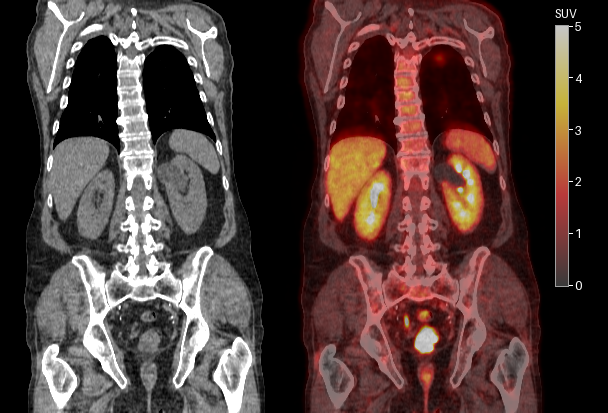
PET/CT with FDG, coronal view; left: CT; right: fused PET/CT.
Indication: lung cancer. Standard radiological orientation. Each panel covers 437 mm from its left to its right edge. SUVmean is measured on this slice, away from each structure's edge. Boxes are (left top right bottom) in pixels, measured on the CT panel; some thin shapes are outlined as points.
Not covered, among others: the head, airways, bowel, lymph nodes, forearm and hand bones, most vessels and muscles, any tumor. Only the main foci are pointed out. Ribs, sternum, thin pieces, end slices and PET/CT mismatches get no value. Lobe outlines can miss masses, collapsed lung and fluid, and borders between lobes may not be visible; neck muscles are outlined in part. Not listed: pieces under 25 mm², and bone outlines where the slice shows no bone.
The plane lies in the back part of the trunk.
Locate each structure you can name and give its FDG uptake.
Left kidney (163 155 205 233): SUVmean 2.9. The right kidney is at (77 170 113 238), SUVmean 3.4. Liver, (49 137 108 219), SUVmean 2.9. Left lower lobe (142 46 214 143): SUVmean 0.6. Right lower lobe, (53 46 119 152), SUVmean 0.7. Right upper lobe (76 37 111 66): SUVmean 0.6. Spleen (169 130 219 173): SUVmean 2.1. The left deep back muscles are at (137 14 156 38), SUVmean 0.8. Right deep back muscles, (112 11 130 36), SUVmean 0.8. Left gluteus medius, (206 255 249 333), SUVmean 0.6. The right gluteus medius is at (38 262 78 347), SUVmean 0.6. Left gluteus minimus: (203 308 215 324). The right gluteus minimus is at (80 302 87 331). Left psoas at (161 211 165 217). The left iliacus is at (183 265 186 270). Right psoas: (113 206 119 222) and (118 188 122 201). Left ilium, acetabulum and ischium, (173 246 212 387), SUVmean 0.8. The right ilium, acetabulum and ischium are at outline 81,255 87,258 98,274 103,274 103,292 108,310 102,318 102,326 108,337 117,368 125,380 124,387 118,386 116,381 103,370 100,360 93,356 84,343 84,334 90,321 89,299 79,271 71,261 73,257 80,257, SUVmean 0.9. Sacrum (104 269 181 307): SUVmean 1.3. The left femur is at (214 337 251 412), SUVmean 0.4. Right femur, (42 344 76 408), SUVmean 0.3. Left scapula, outline 187,21 188,21 188,24 190,26 190,27 191,28 193,28 193,29 194,30 196,30 196,31 197,32 204,33 205,32 207,32 208,31 208,30 209,30 210,29 210,28 212,28 213,27 213,26 213,27 214,28 215,28 215,31 216,32 215,33 215,36 214,36 213,37 213,38 208,38 207,39 205,39 202,44 202,52 203,53 203,55 204,56 204,59 205,60 205,62 207,65 207,68 208,69 208,75 207,75 207,74 206,73 206,69 205,68 205,63 203,61 203,56 202,55 202,42 199,38 199,37 198,36 197,36 197,35 196,34 195,34 195,33 194,32 192,32 191,31 190,31 190,30 187,25, SUVmean 1.0. Right scapula, outline 49,2 55,5 61,17 66,21 76,21 81,14 82,17 77,22 68,25 64,32 59,44 50,89 47,90 53,71 57,46 64,29 54,12 50,10, SUVmean 0.8. The vertebrae (parts of 16 levels) are at (131 9 135 15) and (132 23 135 29) and (127 32 137 41) and (118 39 128 48) and (135 39 150 50) and (117 56 138 73) and (117 76 139 89) and (117 88 141 104) and (118 104 146 119) and (117 118 149 136) and (120 135 152 155) and (123 156 151 173) and (127 176 133 189) and (142 176 150 189) and (125 197 132 208) and (144 197 152 208) and (120 214 136 236) and (142 214 160 233) and (116 235 138 256) and (144 235 162 254) and (115 257 137 271) and (147 257 168 271), SUVmean 1.8. The right ribs are at (81 25 100 34) and (109 33 117 45) and (71 42 80 52) and (117 53 119 59) and (67 60 72 68) and (63 77 69 89) and (60 97 67 108) and (53 121 58 134) and (47 156 51 171) and (48 195 50 205). Left ribs at (151 37 186 48) and (139 54 143 64) and (188 58 196 66) and (194 76 201 83) and (200 91 205 101) and (207 112 213 126) and (216 141 221 154) and (223 178 227 189).
Increased uptake in or close to the left kidney lies at (182 209 191 217), (185 169 196 185) and (190 193 196 203); brightest of these: peak above SUV 5, the top of the scale. Increased uptake in or close to the right kidney lies at (88 211 97 224) and (92 183 106 208); highest among them: peak above SUV 5, the top of the scale.
Further areas of uptake in the abdomen or pelvis: (137 327 160 352) and (128 316 130 324); highest among them: peak above SUV 5, the top of the scale.